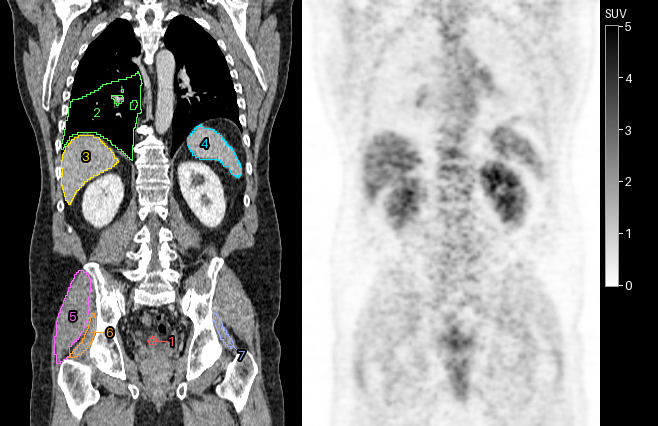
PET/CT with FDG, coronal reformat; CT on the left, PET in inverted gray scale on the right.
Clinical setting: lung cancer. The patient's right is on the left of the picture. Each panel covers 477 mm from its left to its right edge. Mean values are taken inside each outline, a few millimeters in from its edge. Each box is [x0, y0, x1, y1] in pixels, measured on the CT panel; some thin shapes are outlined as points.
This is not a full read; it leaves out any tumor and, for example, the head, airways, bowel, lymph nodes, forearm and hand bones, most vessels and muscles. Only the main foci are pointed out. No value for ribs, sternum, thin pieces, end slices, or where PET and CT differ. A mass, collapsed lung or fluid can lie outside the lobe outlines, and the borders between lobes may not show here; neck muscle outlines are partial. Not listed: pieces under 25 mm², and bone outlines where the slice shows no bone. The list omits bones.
The plane lies in the back part of the trunk.
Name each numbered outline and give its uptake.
1: urinary bladder
2: right lower lobe, SUVmean about 0.6, well below the liver
3: liver, SUVmean about 2.4
4: spleen, SUVmean about 2.0, below the liver
5: right gluteus medius, SUVmean about 0.8
6: right gluteus minimus, SUVmean about 0.9
7: left gluteus minimus, SUVmean about 1.3
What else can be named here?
Left kidney: [176, 161, 224, 226]; SUVmean about 3.0, above the liver
Right kidney: [82, 173, 123, 228]; SUVmean about 2.5, similar to the liver
Left lower lobe: outline 165,43 185,54 192,64 214,79 232,84 238,107 238,123 240,124 239,128 232,119 221,115 209,117 189,129 171,157 173,113 176,112 176,103 178,102 178,92 173,87 173,81 175,79 175,85 178,90 183,90 183,93 179,94 180,98 191,98 194,92 186,69 180,67 176,70 176,58; SUVmean about 0.6, well below the liver
Right middle lobe: [70, 92, 85, 100]
Left upper lobe: [164, 15, 231, 82]; SUVmean about 0.5, well below the liver
Right upper lobe: [71, 19, 139, 93]; SUVmean about 0.5, well below the liver
Aorta: [154, 49, 174, 134]; SUVmean about 1.9, below the liver
Pulmonary artery: [181, 73, 189, 83]
Right deep back muscles: [133, 0, 138, 1]
Left gluteus medius: [216, 266, 254, 344]; SUVmean about 0.8
Left psoas: [172, 199, 188, 247]; SUVmean about 0.7
Left iliopsoas: [192, 272, 203, 286]
Right psoas: [118, 197, 135, 239]; SUVmean about 0.8
Increased uptake in or close to the left kidney lies at [184, 171, 199, 183], [198, 197, 212, 207] and [203, 178, 212, 187]; brightest of these: peak over SUV 5, where the scale ends. On PET there is increased uptake at [104, 191, 109, 194], in or next to the right kidney (peak SUV 4.5 in this picture).